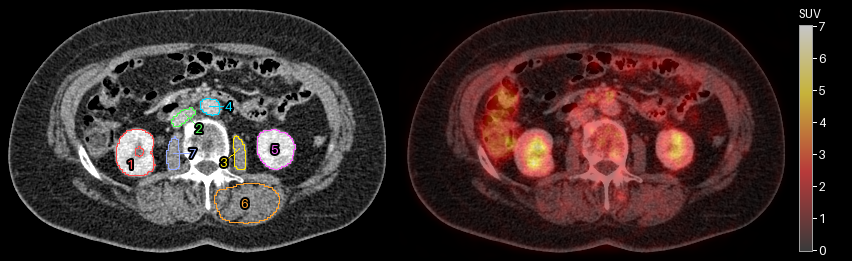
18F-FDG PET/CT, transverse slice; left: CT; right: fused PET/CT.
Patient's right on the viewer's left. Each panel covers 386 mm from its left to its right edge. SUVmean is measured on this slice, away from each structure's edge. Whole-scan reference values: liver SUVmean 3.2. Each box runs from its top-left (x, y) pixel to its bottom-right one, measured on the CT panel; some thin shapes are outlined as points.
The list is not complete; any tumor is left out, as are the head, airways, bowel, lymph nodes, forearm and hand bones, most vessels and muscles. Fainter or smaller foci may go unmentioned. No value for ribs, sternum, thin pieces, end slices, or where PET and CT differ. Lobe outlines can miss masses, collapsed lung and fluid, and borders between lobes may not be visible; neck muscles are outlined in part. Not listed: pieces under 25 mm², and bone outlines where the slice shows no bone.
The slice passes through the abdomen.
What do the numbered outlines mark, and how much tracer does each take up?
1: right kidney, mean SUV 3.2, similar to the liver
2: IVC, mean SUV 1.9, below the liver
3: left psoas muscle, mean SUV 1.1
4: aorta, mean SUV 2.1, below the liver
5: left kidney, mean SUV 3.1, similar to the liver
6: left paraspinal muscles, mean SUV 1.1
7: right psoas muscle, mean SUV 1.2
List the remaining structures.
Right paraspinal muscles: (139, 183) to (202, 222); mean SUV 1.1
Vertebra: outline (200, 119) (212, 119) (224, 127) (228, 141) (225, 168) (242, 179) (239, 182) (235, 178) (213, 178) (208, 183) (208, 208) (206, 187) (201, 178) (176, 177) (187, 173) (191, 167) (206, 176) (220, 168) (219, 163) (204, 158) (191, 163) (183, 154) (185, 127); mean SUV 2.5
Right rib: (79, 144) to (98, 177)
On PET there is increased uptake at (130, 158) to (138, 166) and (132, 141) to (144, 153), in or next to the right kidney (highest among them: SUV up to 6.0 here).